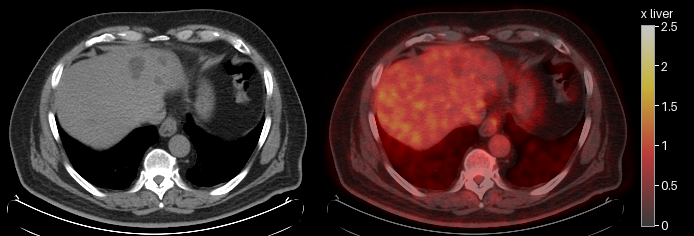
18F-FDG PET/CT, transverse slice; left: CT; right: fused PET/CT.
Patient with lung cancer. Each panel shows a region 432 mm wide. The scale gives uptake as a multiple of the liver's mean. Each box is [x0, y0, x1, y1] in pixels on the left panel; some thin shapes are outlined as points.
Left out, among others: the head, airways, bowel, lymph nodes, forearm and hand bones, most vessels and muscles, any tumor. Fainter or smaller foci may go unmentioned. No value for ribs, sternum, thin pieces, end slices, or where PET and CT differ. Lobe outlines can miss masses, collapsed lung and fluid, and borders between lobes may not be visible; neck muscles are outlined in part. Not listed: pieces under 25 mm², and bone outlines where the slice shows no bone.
Lower chest and upper abdomen.
Anatomy and uptake:
- Liver: [55, 47, 178, 147]; mean uptake on this slice 0.9 times the whole liver's mean
- Left lower lobe: [186, 116, 263, 186]; mean uptake 0.4 times the liver's
- Right lower lobe: [58, 126, 156, 188]; mean uptake 0.5 times the liver's
- Stomach: [195, 82, 215, 123]
- Aorta: [168, 135, 189, 157]; mean uptake 0.8 times the liver's
- Inferior vena cava: [138, 108, 165, 124]; mean uptake 1.0 times the liver's
- Left deep back muscles: [164, 191, 199, 208]; mean uptake 0.4 times the liver's
- Right deep back muscles: [121, 191, 157, 208]; mean uptake 0.5 times the liver's
- Sternum: [161, 36, 166, 38]
- Vertebrae (parts of two levels): [144, 150, 173, 185] and [146, 184, 171, 198]
- Right ribs: [86, 40, 91, 44] and [52, 65, 61, 87] and [49, 113, 58, 140] and outline 67,166 94,188 106,195 99,196 90,192 70,174 66,168 and [134, 172, 145, 190]
- Left ribs: [235, 40, 249, 53] and [264, 71, 271, 95] and [258, 118, 269, 147] and [172, 169, 183, 187] and outline 245,171 244,176 226,192 214,195 205,193 226,185